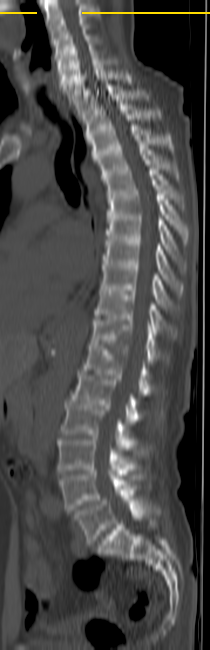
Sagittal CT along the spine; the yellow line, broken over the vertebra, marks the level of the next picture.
The slice is at C2.
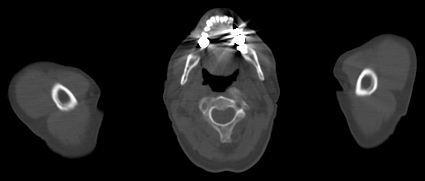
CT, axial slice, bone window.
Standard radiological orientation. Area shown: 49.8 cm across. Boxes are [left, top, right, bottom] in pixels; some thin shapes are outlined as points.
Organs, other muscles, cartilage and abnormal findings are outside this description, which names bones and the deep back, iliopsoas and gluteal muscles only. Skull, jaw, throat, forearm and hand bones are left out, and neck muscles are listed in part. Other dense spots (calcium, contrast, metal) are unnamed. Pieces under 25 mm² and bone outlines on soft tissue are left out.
Anatomy:
C2: [199, 96, 247, 141]
Left humerus: [355, 67, 377, 97]
Right humerus: [51, 83, 77, 111]